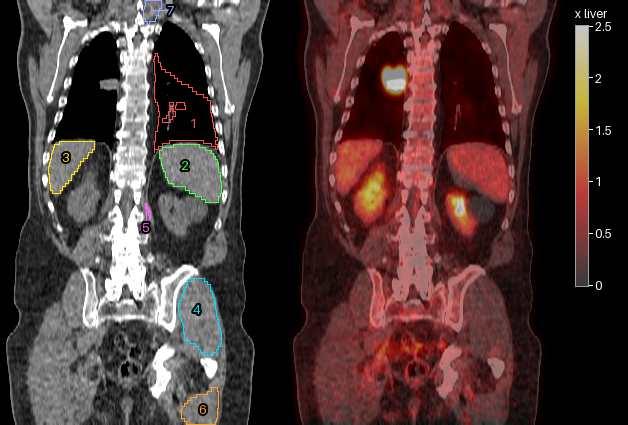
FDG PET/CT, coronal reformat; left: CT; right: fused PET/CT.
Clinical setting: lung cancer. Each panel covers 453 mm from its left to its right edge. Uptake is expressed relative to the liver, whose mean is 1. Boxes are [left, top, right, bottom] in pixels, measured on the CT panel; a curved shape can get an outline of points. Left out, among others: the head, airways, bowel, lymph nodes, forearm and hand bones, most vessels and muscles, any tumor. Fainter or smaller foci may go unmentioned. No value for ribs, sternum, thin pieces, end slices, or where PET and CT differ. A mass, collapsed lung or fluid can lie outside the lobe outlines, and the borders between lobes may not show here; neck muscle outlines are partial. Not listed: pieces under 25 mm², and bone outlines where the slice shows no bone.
The plane lies in the back part of the trunk.
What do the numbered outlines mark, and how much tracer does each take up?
1: left lower lobe, mean uptake 0.3 times the liver's
2: spleen, mean uptake 0.7 times the liver's
3: liver, mean uptake on this slice 1.0 times the whole liver's mean
4: left gluteus medius, mean uptake 0.3 times the liver's
5: left psoas
6: left gluteus maximus, mean uptake 0.2 times the liver's
7: left deep back muscles, mean uptake 0.5 times the liver's
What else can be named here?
Left kidney: [159, 194, 195, 233]; mean uptake 1.1 times the liver's
Right kidney: [67, 175, 100, 221]; mean uptake 1.5 times the liver's
Right lower lobe: [55, 75, 115, 146]; mean uptake 0.3 times the liver's
Left upper lobe: [155, 22, 207, 96]; mean uptake 0.2 times the liver's
Right upper lobe: [75, 31, 115, 74]; mean uptake 0.3 times the liver's
Right deep back muscles: [117, 0, 135, 24]; mean uptake 0.6 times the liver's
Right gluteus maximus: [29, 303, 91, 424]; mean uptake 0.4 times the liver's
Right gluteus medius: [62, 272, 85, 324]; mean uptake 0.4 times the liver's
Right psoas: [105, 203, 108, 208]
Left ilium: [158, 266, 197, 330]; mean uptake 0.6 times the liver's
Left hip bone: [151, 344, 174, 399]; mean uptake 0.5 times the liver's
Right ilium: [80, 269, 97, 327]; mean uptake 0.7 times the liver's
Sacrum: [96, 284, 158, 324]; mean uptake 0.6 times the liver's
Left clavicle: [198, 0, 217, 8]
Left femur: [202, 359, 216, 377]
Left scapula: outline 213,22 217,22 218,25 218,46 221,53 221,71 226,96 233,106 233,111 230,111 229,115 229,112 225,111 225,94 221,74 219,50 214,37 211,36 208,30 205,30 205,28 202,27 202,25 212,25 and [217, 0, 238, 5]; mean uptake 0.4 times the liver's
Right scapula: outline 65,16 68,16 72,22 85,22 85,27 72,27 66,34 58,59 57,74 52,87 52,99 48,102 48,94 56,74 59,50 64,40; mean uptake 0.5 times the liver's
Vertebrae (parts of 17 levels): [137, 0, 142, 8] and [135, 12, 143, 24] and [116, 22, 136, 36] and [141, 25, 153, 33] and [127, 34, 147, 55] and [124, 56, 146, 74] and [124, 72, 147, 86] and [123, 87, 147, 102] and [121, 103, 147, 118] and [119, 119, 147, 133] and [118, 134, 147, 149] and [116, 150, 145, 168] and [115, 169, 142, 186] and [115, 191, 120, 202] and [134, 191, 140, 202] and [109, 206, 122, 236] and [127, 206, 142, 236] and [99, 225, 147, 255] and [112, 244, 145, 277] and [147, 253, 153, 261] and [96, 256, 98, 261] and [109, 266, 145, 290]; mean uptake 0.7 times the liver's
Right ribs: [101, 22, 116, 30] and [82, 31, 96, 43] and [117, 37, 124, 46] and [120, 50, 126, 61] and [69, 56, 77, 68] and [64, 78, 70, 90] and [59, 97, 66, 105] and [55, 112, 61, 124] and [48, 131, 54, 143] and [43, 153, 48, 165] and [110, 172, 113, 180] and [42, 175, 46, 186] and [48, 200, 52, 211] and [58, 225, 61, 230]
Left ribs: [155, 25, 160, 30] and [148, 41, 153, 49] and [195, 44, 202, 52] and [147, 53, 150, 58] and [205, 66, 210, 77] and [208, 87, 213, 96] and [212, 106, 217, 115] and [216, 122, 221, 133] and [219, 141, 223, 155] and [222, 166, 226, 177] and [222, 191, 226, 202] and [215, 219, 221, 227]
On PET there is increased uptake at [167, 200, 177, 215], in or next to the left kidney (peak above 2.5 times the liver's mean, the top of the scale). Increased uptake in or close to the right kidney lies at [80, 194, 84, 196] and [85, 184, 90, 190]; brightest of these: peak uptake 2.2 times the liver's mean.
Focal uptake in the right lung field, in or next to the right lower lobe, at [94, 66, 119, 93]: peak above 2.5 times the liver's mean, the top of the scale.